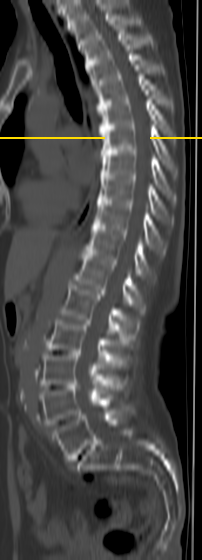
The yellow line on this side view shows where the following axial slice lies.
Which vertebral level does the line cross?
The line crosses the T7 vertebral body.
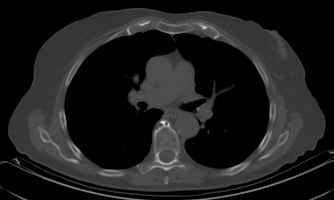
CT, axial slice, bone window.
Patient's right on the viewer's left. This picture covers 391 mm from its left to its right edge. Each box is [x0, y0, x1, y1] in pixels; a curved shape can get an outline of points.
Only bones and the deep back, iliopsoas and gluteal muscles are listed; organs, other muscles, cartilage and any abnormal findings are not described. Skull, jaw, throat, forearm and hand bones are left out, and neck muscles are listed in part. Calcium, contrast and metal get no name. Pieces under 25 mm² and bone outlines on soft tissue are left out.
| Structure | Location |
|---|---|
| part of T6 | [164, 176, 167, 183] |
| T7 | [140, 126, 191, 173] |
| left rib 3 | [215, 34, 231, 42] |
| left rib 4 | [255, 63, 268, 85] |
| left rib 5 | [269, 103, 275, 121] |
| left rib 6 | [258, 132, 270, 152] |
| left rib 7 | [220, 162, 249, 174] |
| right rib 3 | [109, 28, 129, 40] |
| right rib 4 | [65, 60, 81, 86] |
| right rib 5 | [59, 111, 66, 130] |
| right rib 6 | [68, 142, 81, 158] |
| right rib 7 | [99, 170, 124, 175] |
| sternum | [155, 21, 187, 34] |
| left scapula | [261, 132, 288, 158] |
| right scapula | [39, 128, 78, 162] |
| left paraspinal muscles | [170, 169, 199, 181] |
| right paraspinal muscles | [135, 169, 162, 182] |